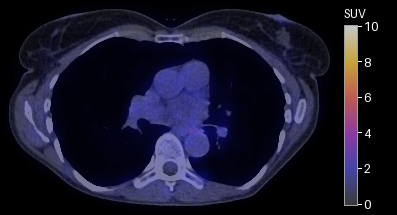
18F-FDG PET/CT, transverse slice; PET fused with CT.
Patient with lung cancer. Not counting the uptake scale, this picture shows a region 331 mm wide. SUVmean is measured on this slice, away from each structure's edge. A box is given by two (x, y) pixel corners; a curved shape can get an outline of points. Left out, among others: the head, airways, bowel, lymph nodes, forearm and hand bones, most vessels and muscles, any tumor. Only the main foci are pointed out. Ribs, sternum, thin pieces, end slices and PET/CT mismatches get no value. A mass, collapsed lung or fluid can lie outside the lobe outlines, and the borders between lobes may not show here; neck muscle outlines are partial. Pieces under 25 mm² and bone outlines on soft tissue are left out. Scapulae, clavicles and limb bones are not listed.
The slice passes through the chest.
On this slice:
Left lower lobe: (190, 122)-(281, 184); SUVmean 0.4
Right lower lobe: (51, 102)-(167, 184); SUVmean 0.3
Left upper lobe: (185, 39)-(284, 126); SUVmean 0.3
Right upper lobe: (51, 37)-(189, 110); SUVmean 0.3
Aorta: (153, 68)-(181, 95) and (184, 131)-(209, 157); SUVmean 1.8
Pulmonary artery: (182, 61)-(209, 90) and (132, 105)-(160, 118) and (221, 127)-(227, 135); SUVmean 1.6
Left deep back muscles: (175, 182)-(214, 200); SUVmean 1.1
Right deep back muscles: (136, 181)-(167, 198); SUVmean 1.1
Sternum: (156, 34)-(183, 42)
Vertebrae (parts of two levels): outline (163, 135) (175, 136) (181, 144) (184, 168) (201, 179) (202, 188) (184, 178) (154, 178) (139, 188) (134, 186) (137, 179) (156, 166) (154, 150) (157, 139) and (165, 182)-(175, 189); SUVmean 1.4
Right ribs: (79, 33)-(117, 55) and (50, 76)-(57, 87) and (44, 99)-(49, 112) and (47, 119)-(52, 132) and (55, 141)-(63, 161) and (133, 157)-(154, 184) and (75, 171)-(109, 190)
Left ribs: (222, 33)-(251, 47) and (275, 70)-(283, 81) and (285, 94)-(289, 103) and (285, 110)-(289, 121) and (278, 131)-(283, 152) and (186, 160)-(192, 173) and (239, 167)-(264, 189)